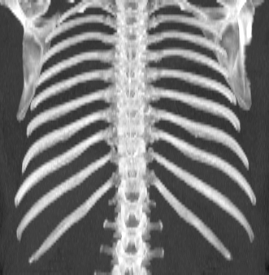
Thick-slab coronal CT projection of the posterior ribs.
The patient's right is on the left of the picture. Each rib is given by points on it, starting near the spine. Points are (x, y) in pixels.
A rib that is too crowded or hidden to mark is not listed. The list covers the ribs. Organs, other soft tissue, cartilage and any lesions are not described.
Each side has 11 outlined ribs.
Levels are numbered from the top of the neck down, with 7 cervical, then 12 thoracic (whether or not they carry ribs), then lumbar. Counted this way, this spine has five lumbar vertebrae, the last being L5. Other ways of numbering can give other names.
Right 1st rib: (81, 10)
Left 1st rib: (183, 8)
Right 2nd rib: (102, 5) (61, 18)
Left 2nd rib: (161, 4)
Right 3rd rib: (103, 19) (82, 20) (61, 27)
Left 3rd rib: (161, 18) (182, 18)
Right 4th rib: (102, 36) (81, 37) (60, 45)
Left 4th rib: (161, 36) (181, 35) (202, 41)
Right 5th rib: (102, 55) (81, 57) (60, 66)
Left 5th rib: (160, 54) (181, 53) (201, 59)
Right 6th rib: (101, 74) (80, 78) (60, 86)
Left 6th rib: (160, 73) (180, 75) (201, 81)
Right 7th rib: (101, 94) (80, 101) (60, 110)
Left 7th rib: (160, 92) (180, 96) (201, 104)
Right 8th rib: (102, 114) (81, 123) (60, 134)
Left 8th rib: (160, 114) (181, 121) (202, 131)
Right 9th rib: (102, 135) (81, 147) (61, 160)
Left 9th rib: (160, 134) (181, 146) (203, 157)
Right 10th rib: (103, 160) (83, 175) (62, 188)
Left 10th rib: (161, 160) (182, 174) (203, 188)
Right 11th rib: (103, 188) (82, 210) (61, 227)
Left 11th rib: (162, 189) (182, 211) (203, 228)